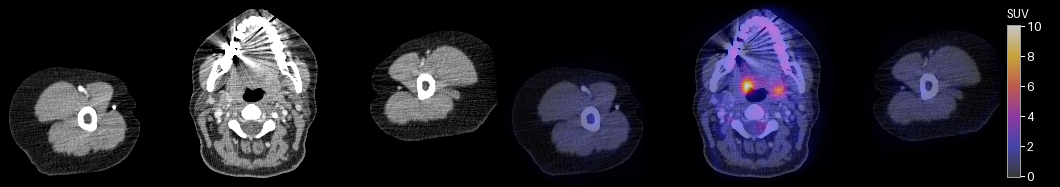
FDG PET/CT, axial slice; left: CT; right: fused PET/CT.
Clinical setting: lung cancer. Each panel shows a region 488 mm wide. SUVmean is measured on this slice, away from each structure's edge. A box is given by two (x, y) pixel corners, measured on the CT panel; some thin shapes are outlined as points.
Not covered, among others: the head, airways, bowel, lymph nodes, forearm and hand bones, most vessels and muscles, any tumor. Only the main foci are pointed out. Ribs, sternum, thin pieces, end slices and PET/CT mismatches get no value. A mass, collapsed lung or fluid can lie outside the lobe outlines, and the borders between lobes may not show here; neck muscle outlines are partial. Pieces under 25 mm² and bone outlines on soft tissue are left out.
Level of the upper cervical spine.
Left humerus, (417, 73)-(434, 99), SUVmean about 1.2. Right humerus, (78, 106)-(96, 130), SUVmean about 1.6. Cervical vertebra at (242, 104)-(260, 119) and (230, 121)-(244, 137) and (258, 121)-(274, 136).
A focus of increased uptake lies at the level of the upper neck, near the midline, in front of the spine, at (237, 76)-(254, 94); peak over SUV 10, where the scale ends. A focus of increased uptake lies at the level of the upper neck, left of the midline, in front of the spine, at (268, 83)-(282, 96); peak SUV 6.7 in this picture.